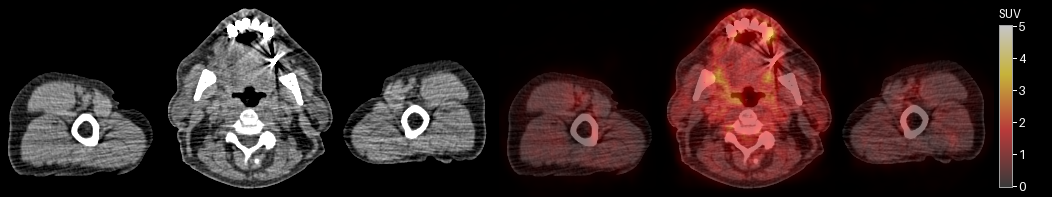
FDG PET/CT, axial slice; left: CT; right: fused PET/CT.
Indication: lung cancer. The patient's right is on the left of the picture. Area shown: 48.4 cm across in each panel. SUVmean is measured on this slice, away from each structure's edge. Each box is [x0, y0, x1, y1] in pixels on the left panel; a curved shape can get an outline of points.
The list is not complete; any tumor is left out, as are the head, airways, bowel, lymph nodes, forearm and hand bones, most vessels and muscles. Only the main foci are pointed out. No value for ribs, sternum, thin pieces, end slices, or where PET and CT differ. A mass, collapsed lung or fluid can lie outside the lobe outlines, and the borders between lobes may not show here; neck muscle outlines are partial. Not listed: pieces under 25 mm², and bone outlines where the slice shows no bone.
Level of the upper cervical spine.
Left humerus [401, 105, 428, 139]: SUVmean 0.5. The right humerus is at [72, 114, 98, 146], SUVmean 0.6. Cervical vertebrae (parts of two levels) at [240, 110, 259, 124] and [233, 120, 263, 133] and outline 266,131 272,134 274,144 271,147 261,144 246,159 246,154 236,142 226,141 227,134 231,133 236,136 237,141 243,147 251,148 258,144 260,137.